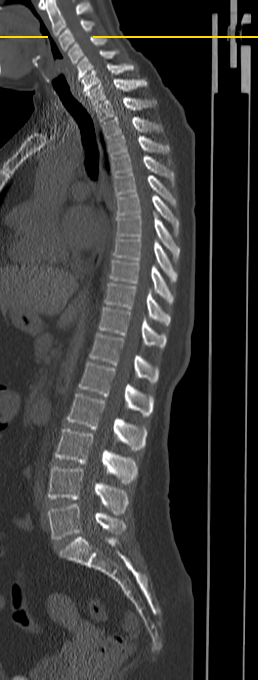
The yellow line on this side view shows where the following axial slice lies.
The line crosses the C3 vertebral body.
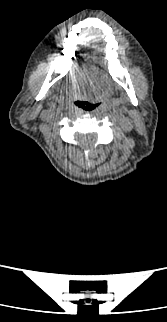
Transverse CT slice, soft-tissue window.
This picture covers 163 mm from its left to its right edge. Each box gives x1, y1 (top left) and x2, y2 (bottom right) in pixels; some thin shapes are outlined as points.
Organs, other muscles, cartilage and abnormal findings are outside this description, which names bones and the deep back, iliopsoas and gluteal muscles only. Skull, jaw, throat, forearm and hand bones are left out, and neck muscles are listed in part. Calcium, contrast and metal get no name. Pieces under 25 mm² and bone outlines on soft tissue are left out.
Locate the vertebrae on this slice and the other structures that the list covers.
C3 vertebra: x1=60 y1=116 x2=111 y2=143.